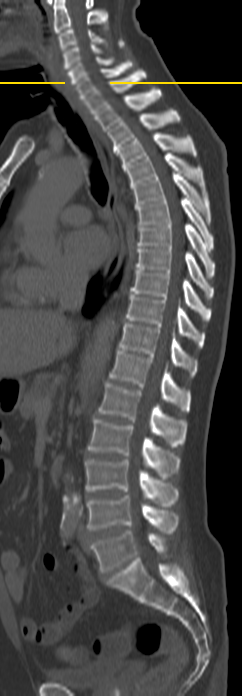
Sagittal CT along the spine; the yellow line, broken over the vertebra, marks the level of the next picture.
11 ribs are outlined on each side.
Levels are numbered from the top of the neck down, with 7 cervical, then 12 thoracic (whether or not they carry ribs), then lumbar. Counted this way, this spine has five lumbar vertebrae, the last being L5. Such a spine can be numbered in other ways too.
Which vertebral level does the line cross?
The line runs through the body of C6.
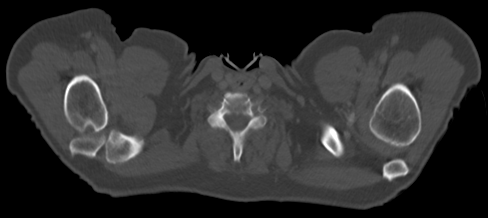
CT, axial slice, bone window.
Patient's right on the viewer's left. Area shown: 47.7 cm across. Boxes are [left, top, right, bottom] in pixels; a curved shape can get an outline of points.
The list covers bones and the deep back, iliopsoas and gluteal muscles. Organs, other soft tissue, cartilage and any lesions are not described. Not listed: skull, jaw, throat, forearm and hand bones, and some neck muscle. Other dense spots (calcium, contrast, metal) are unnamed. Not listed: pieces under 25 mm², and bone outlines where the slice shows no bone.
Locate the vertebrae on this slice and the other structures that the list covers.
Structures:
Part of C5: [226, 93, 244, 99]
C6 vertebra: [207, 97, 264, 128]
Part of C7: outline 258,116 266,117 266,122 263,127 250,127 244,133 240,156 238,161 233,161 233,139 229,129 233,133 240,133 253,117
Left clavicle: [321, 124, 348, 156]
Right clavicle: [105, 130, 144, 162]
Left humerus: [368, 82, 420, 147]
Right humerus: [63, 74, 108, 134]
Left scapula: [383, 158, 408, 180] and [341, 131, 355, 152] and [348, 113, 354, 126]
Right scapula: [69, 131, 107, 157]
Left deep back muscles (part): [244, 134, 271, 170]
Right deep back muscles (part): [200, 131, 228, 165]